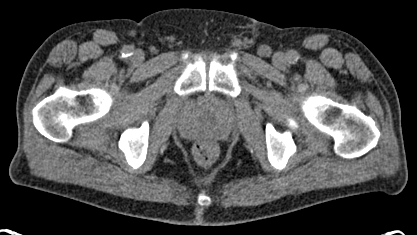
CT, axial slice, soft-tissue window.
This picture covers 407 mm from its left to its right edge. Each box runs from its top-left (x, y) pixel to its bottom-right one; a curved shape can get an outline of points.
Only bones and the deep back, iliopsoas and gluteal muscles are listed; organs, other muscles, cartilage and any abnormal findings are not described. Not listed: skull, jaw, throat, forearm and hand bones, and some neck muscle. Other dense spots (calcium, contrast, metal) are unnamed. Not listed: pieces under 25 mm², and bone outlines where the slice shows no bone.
Pelvis.
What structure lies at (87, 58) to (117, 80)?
Right iliopsoas muscle.
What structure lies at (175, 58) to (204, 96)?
Right pubis.
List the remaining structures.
Right femur: (32, 87) to (111, 141)
Left iliopsoas muscle: (305, 61) to (337, 93)
Right gluteus maximus: (27, 140) to (181, 203)
Left ischium: (265, 123) to (295, 170)
Left pubis: (208, 54) to (240, 96)
Coccyx or lowest sacrum: (198, 194) to (209, 203)
Left gluteus maximus: (225, 155) to (391, 205)
Right ischium: (119, 121) to (147, 168)
Left femur: (303, 95) to (379, 158)